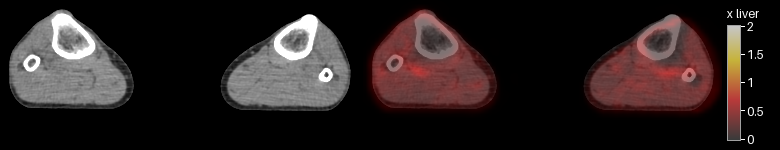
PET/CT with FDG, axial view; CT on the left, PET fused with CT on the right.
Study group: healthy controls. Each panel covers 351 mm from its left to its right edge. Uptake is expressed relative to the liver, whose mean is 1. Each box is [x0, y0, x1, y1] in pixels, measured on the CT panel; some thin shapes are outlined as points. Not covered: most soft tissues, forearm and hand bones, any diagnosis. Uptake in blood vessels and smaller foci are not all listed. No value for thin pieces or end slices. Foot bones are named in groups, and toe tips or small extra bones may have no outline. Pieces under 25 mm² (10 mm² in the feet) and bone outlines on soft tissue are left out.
The slice passes through the lower legs.
Left fibula: [319, 68, 331, 81]. Right fibula: [23, 55, 39, 71]. The left tibia is at [274, 15, 317, 60], about 0.1 x liver. The right tibia is at [52, 13, 94, 59], about 0.1 x liver.